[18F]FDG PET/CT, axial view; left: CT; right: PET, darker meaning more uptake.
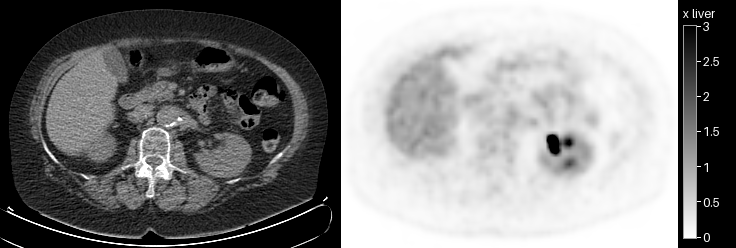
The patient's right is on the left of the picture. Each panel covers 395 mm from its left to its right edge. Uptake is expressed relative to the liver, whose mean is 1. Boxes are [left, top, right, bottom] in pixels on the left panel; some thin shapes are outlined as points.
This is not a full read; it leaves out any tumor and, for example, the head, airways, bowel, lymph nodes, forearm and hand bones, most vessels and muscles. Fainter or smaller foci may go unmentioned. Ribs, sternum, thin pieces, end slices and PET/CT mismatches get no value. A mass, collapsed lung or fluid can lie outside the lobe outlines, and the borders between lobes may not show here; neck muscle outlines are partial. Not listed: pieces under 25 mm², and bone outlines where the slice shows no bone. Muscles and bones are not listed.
Abdominal level.
Outlined structures:
Gallbladder: [102, 47, 126, 82]; mean uptake 0.5 times the liver's
Left kidney: [195, 133, 251, 177]; mean uptake 1.2 times the liver's
Right kidney: [88, 136, 115, 160]
Liver: [45, 50, 117, 155]; mean uptake on this slice 1.0 times the whole liver's mean
Pancreas: [139, 81, 173, 102]; mean uptake 0.6 times the liver's
Stomach: [189, 49, 233, 71] and [158, 65, 175, 75]; mean uptake 0.5 times the liver's
Aorta: [157, 105, 180, 126]; mean uptake 0.9 times the liver's
Inferior vena cava: [134, 104, 153, 116]
On PET there is increased uptake at [206, 134, 231, 154], in or next to the left kidney (peak above 3 times the liver's mean, the top of the scale).